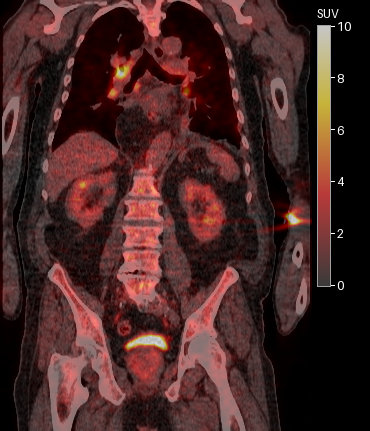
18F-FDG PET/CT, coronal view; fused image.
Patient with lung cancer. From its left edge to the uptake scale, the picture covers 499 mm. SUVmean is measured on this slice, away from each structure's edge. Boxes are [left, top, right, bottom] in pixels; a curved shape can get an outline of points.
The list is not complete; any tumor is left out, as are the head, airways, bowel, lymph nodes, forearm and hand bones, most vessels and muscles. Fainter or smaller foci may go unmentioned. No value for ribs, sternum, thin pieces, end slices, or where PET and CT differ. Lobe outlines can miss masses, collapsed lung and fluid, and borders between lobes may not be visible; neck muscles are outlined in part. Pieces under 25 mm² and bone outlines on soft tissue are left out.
The plane lies in the middle of the trunk.
The right adrenal gland is at [116, 159, 121, 164]. Urinary bladder, [127, 332, 165, 349], peak over SUV 10, where the scale ends. Left kidney [178, 180, 225, 241]: SUVmean about 2.9. Right kidney [65, 172, 115, 228]: SUVmean about 2.6. Liver [46, 133, 117, 201]: SUVmean about 2.0. Left lower lobe [190, 94, 239, 147]: SUVmean about 0.8. The right lower lobe is at [52, 90, 123, 149], SUVmean about 0.7. Right middle lobe at [96, 88, 105, 91]. Left upper lobe, [161, 2, 231, 96], SUVmean about 0.8 away from the focus. The right upper lobe is at [71, 7, 142, 91], SUVmean about 0.8. Spleen outline 199,141 210,142 226,152 238,167 238,177 236,179 222,177 219,173 220,165 209,160 203,147 190,147 191,144 and [178, 152, 184, 160]: SUVmean about 1.9. Left atrium, [141, 90, 170, 113], SUVmean about 1.6. Aorta [145, 133, 170, 170] and [162, 37, 181, 53]: SUVmean about 2.0. Left iliac vein [168, 309, 179, 325] and [158, 296, 166, 310]: SUVmean about 1.6. The right iliac vein is at [115, 298, 117, 303]. Portal and splenic vein at [205, 167, 213, 173]. Pulmonary artery, [167, 60, 187, 74] and [119, 84, 121, 87], SUVmean about 2.8. Left gluteus medius [233, 285, 250, 338]: SUVmean about 0.9. The right gluteus medius is at [37, 283, 59, 359], SUVmean about 1.2. The left gluteus minimus is at [218, 290, 234, 344], SUVmean about 0.9. The right gluteus minimus is at [55, 289, 73, 349], SUVmean about 1.1. The left iliopsoas is at outline 165,206 171,219 176,243 184,255 187,269 189,270 187,297 191,298 197,290 206,287 218,272 221,270 222,272 215,289 205,298 203,303 187,316 182,312 179,298 169,282 166,271 162,235 166,222 163,215, SUVmean about 1.2. The right psoas is at [101, 206, 123, 282], SUVmean about 1.1. Right iliopsoas outline 70,283 81,287 100,300 101,310 98,314 80,299 71,288: SUVmean about 1.2. The left ilium, acetabulum and ischium are at outline 227,266 234,268 237,278 224,290 217,305 212,322 215,336 213,338 197,338 189,347 189,357 194,363 182,371 178,379 177,396 171,402 166,396 165,390 168,384 178,379 178,360 185,320 216,289, SUVmean about 2.4. Right ilium, acetabulum and ischium, outline 54,262 61,266 68,286 100,320 107,355 111,364 111,374 121,393 125,394 119,404 113,404 111,400 108,400 100,393 100,377 92,366 94,354 91,349 83,348 76,342 77,330 72,307 62,290 49,278 48,272, SUVmean about 2.2. Left femur, outline 200,335 207,335 211,339 215,339 224,354 226,381 242,418 244,430 222,430 219,392 204,367 196,361 194,363 188,357 188,345 192,339, SUVmean about 1.4. Right femur, [48, 345, 95, 430], SUVmean about 1.6. The left humerus is at [271, 77, 287, 119], SUVmean about 0.9. The right humerus is at [1, 96, 18, 158], SUVmean about 1.0. Left scapula, [221, 0, 251, 23], SUVmean about 1.9. Right scapula, outline 40,0 53,0 53,3 60,7 73,6 82,0 85,2 101,0 106,5 92,10 85,10 84,8 77,10 74,6 61,17 56,33 47,35 44,33 44,24 51,24 54,20 54,15 51,9 41,3, SUVmean about 1.6. Vertebrae (parts of 8 levels) [133, 0, 162, 18] and [143, 19, 159, 33] and [151, 34, 156, 35] and [129, 176, 158, 196] and [124, 201, 161, 220] and [122, 227, 162, 246] and [119, 249, 160, 273] and [117, 274, 157, 299]: SUVmean about 3.3. Right ribs: [115, 0, 129, 6] and [93, 6, 111, 20] and [77, 36, 82, 46] and [68, 58, 73, 68] and [64, 75, 69, 85] and [62, 92, 67, 102] and [54, 109, 60, 121] and [48, 133, 53, 145] and [43, 159, 47, 171] and [43, 189, 46, 198]. Left ribs at [169, 0, 201, 10] and [214, 24, 221, 35] and [225, 49, 230, 59] and [229, 69, 234, 80] and [232, 88, 237, 100] and [237, 111, 242, 123] and [242, 137, 247, 147] and [244, 163, 248, 175] and [247, 191, 250, 201].
Increased uptake in or close to the left kidney lies at [188, 193, 191, 198], [202, 216, 215, 224] and [210, 204, 217, 209]; brightest of these: peak SUV 5.2 in this picture. On PET there is increased uptake at [74, 199, 79, 200] and [79, 180, 86, 188], in or next to the right kidney (brightest of these: peak SUV 6.7 in this picture).
Focal uptake at the level of the abdomen, 24 cm left of the midline, at [284, 210, 303, 226]: peak over SUV 10, where the scale ends. Focal uptake in the chest, right of the midline, next to the right upper lobe, at [112, 58, 132, 81]: peak over SUV 10, where the scale ends. Focal uptake at the edge of the left upper lobe, at [182, 77, 190, 95]: peak SUV 5.9 in this picture. A focus of increased uptake lies in the chest, right of the midline, next to the right lower lobe and the right upper lobe, at [108, 84, 117, 96]; peak SUV 5.9 in this picture. There is a focus of increased uptake in the chest, right of the midline (peak SUV 5.3 in this picture), at [133, 82, 139, 91].